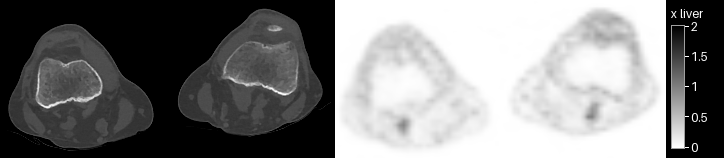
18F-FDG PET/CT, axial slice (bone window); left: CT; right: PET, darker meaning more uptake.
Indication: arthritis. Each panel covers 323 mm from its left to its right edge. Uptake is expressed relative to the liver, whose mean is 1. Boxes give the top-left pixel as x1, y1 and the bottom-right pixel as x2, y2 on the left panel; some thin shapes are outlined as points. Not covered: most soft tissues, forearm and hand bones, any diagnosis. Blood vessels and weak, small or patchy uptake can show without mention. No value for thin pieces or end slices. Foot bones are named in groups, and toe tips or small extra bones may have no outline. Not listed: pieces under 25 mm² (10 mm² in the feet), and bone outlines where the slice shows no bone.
Level of the knees.
Left femur, x1=221 y1=40 x2=298 y2=96, mean uptake 0.1 times the liver's. Right femur, x1=35 y1=57 x2=103 y2=108, mean uptake 0.1 times the liver's. Left patella at x1=266 y1=23 x2=286 y2=31.